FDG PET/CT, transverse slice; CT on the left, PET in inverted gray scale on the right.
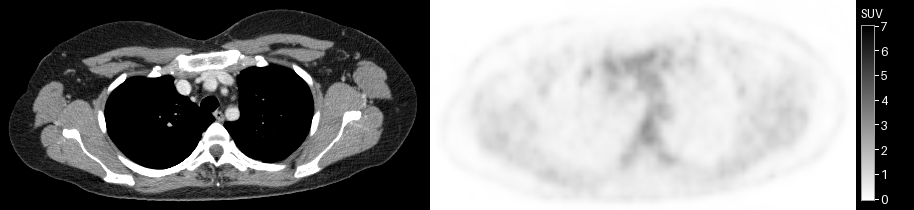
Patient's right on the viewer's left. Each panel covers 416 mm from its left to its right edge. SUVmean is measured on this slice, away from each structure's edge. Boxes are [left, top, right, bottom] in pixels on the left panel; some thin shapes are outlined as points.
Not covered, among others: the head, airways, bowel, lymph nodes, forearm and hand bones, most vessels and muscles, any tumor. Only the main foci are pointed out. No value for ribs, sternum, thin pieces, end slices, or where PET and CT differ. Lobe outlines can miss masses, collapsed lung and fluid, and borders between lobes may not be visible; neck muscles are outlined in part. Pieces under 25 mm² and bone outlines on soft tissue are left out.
The slice passes through the chest.
The left upper lobe is at [225, 67, 312, 161], SUVmean 0.4. Right upper lobe [106, 76, 213, 168]: SUVmean 0.5. Left deep back muscles, [220, 164, 245, 181], SUVmean 0.6. Right deep back muscles, [186, 164, 213, 181], SUVmean 0.7. Left scapula: outline 353,110 358,111 360,116 344,126 339,138 319,159 317,169 297,176 299,166 313,160 336,138 344,114. Right scapula at outline 65,129 75,129 84,148 92,156 112,172 130,176 133,183 106,180 103,167 89,156 74,138 66,137 63,134. Sternum at [177, 51, 237, 71]. The vertebrae (parts of two levels) are at [203, 122, 228, 140] and [188, 142, 213, 169] and [219, 142, 245, 169]. Right ribs at [148, 67, 161, 77] and [108, 76, 124, 92] and [100, 113, 105, 132] and outline 200,142 201,151 186,167 167,174 142,174 122,160 145,169 170,169 185,160. The left ribs are at [257, 56, 268, 66] and [294, 67, 312, 84] and [311, 115, 318, 135] and outline 231,143 249,159 263,164 272,164 279,168 261,169 247,166 232,152 230,149.